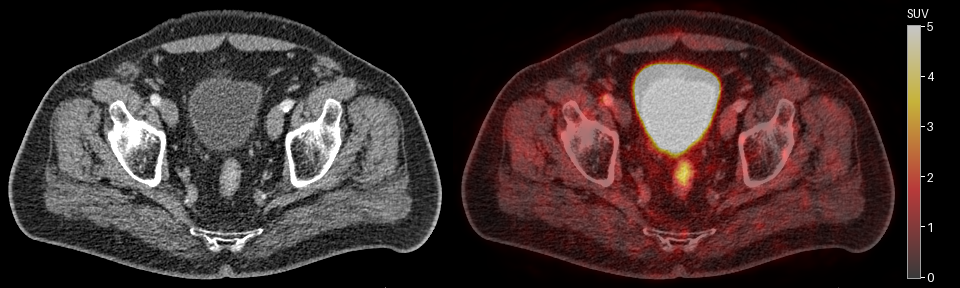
[18F]FDG PET/CT, axial view; left: CT; right: fused PET/CT.
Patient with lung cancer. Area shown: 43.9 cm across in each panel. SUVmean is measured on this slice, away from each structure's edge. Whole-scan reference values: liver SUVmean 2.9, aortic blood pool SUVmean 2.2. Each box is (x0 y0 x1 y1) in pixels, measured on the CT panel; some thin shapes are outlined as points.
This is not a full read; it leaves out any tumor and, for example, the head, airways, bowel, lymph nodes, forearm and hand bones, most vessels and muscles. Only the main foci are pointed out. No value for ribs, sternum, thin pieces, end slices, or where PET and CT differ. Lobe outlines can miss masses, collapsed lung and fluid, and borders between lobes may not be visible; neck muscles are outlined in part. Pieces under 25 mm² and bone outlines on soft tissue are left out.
Pelvis.
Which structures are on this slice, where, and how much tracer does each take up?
[{"structure": "urinary bladder", "location": "(189 74 260 149)", "uptake": "peak above SUV 5, the top of the scale"}, {"structure": "left external iliac artery", "location": "(280 99 293 112)"}, {"structure": "right external iliac artery", "location": "(150 94 159 105)"}, {"structure": "left external iliac vein", "location": "(267 106 284 138)", "uptake": "SUVmean 1.3, below the liver"}, {"structure": "right external iliac vein", "location": "(160 100 176 125)", "uptake": "SUVmean 0.8, well below the liver"}, {"structure": "left gluteus maximus", "location": "(260 183 407 250)", "uptake": "SUVmean 0.7"}, {"structure": "right gluteus maximus", "location": "(45 176 190 255)", "uptake": "SUVmean 0.7"}, {"structure": "left gluteus medius", "location": "(350 105 395 187)", "uptake": "SUVmean 0.8"}, {"structure": "right gluteus medius", "location": "(54 108 95 179)", "uptake": "SUVmean 0.9"}, {"structure": "left gluteus minimus", "location": "outline 354,102 364,102 369,106 363,141 346,169 335,178 324,181 350,132 350,106", "uptake": "SUVmean 0.8"}, {"structure": "right gluteus minimus", "location": "outline 83,106 90,106 95,111 96,129 124,173 114,172 103,164 86,141 80,129", "uptake": "SUVmean 0.8"}, {"structure": "left iliopsoas", "location": "(293 79 352 124)", "uptake": "SUVmean 0.8"}, {"structure": "right iliopsoas", "location": "(97 82 156 124)", "uptake": "SUVmean 0.9"}, {"structure": "left ilium and acetabulum", "location": "(286 99 342 186)", "uptake": "SUVmean 0.8"}, {"structure": "right ilium and acetabulum", "location": "(108 101 165 186)", "uptake": "SUVmean 0.8"}, {"structure": "sacrum", "location": "(191 228 262 250)", "uptake": "SUVmean 0.9"}]